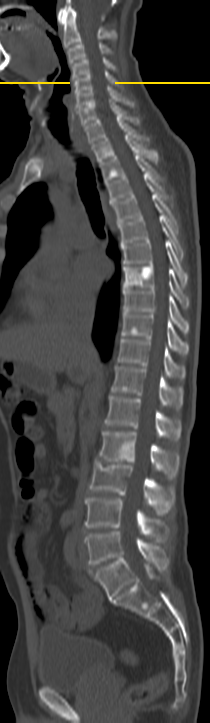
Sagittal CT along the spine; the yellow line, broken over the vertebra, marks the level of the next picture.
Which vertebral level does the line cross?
The slice is at C5.
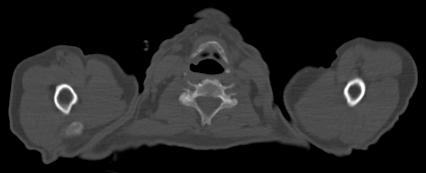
CT, axial slice, bone window.
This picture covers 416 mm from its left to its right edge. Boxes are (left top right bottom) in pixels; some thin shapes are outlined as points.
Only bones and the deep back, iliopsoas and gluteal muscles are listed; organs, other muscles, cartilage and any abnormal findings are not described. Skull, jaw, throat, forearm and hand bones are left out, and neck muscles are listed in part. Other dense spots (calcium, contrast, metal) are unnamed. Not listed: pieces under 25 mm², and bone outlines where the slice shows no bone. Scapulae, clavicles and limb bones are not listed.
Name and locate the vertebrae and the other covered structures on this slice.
The C5 vertebra is at (179 80 236 123). Left deep back muscles (part) at (218 118 226 126).